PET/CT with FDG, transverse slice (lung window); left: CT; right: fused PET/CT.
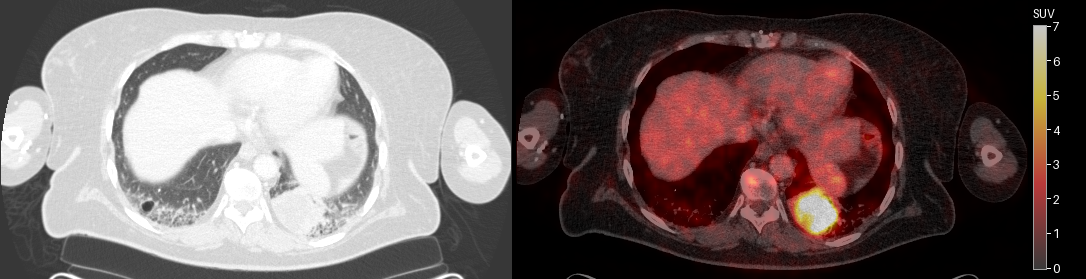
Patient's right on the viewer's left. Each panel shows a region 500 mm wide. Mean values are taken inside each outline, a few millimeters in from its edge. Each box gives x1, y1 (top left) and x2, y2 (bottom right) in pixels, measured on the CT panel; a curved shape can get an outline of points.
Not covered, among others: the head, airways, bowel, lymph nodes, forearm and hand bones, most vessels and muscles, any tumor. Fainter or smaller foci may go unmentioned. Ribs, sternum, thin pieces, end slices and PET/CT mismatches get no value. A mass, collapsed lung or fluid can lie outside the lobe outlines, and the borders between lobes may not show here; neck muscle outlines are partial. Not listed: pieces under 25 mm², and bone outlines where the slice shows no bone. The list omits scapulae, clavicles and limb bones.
Lower chest and upper abdomen.
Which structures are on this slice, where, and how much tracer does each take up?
On this slice:
Liver: x1=124 y1=71 x2=228 y2=178 and x1=289 y1=121 x2=342 y2=155; SUVmean 2.0
Left lower lobe: outline 366,130 374,131 377,145 377,164 370,194 344,226 318,237 325,230 329,212 323,199 348,187 365,164 368,154 and x1=269 y1=151 x2=293 y2=194; SUVmean 0.9
Right lower lobe: x1=112 y1=127 x2=240 y2=227; SUVmean 0.9
Right middle lobe: outline 183,44 227,49 196,72 171,69 146,78 139,85 136,100 126,111 122,126 114,129 121,90 132,71 155,54; SUVmean 0.5
Left upper lobe: x1=332 y1=67 x2=374 y2=130; SUVmean 0.7
Spleen: x1=297 y1=155 x2=328 y2=194
Myocardium: x1=264 y1=56 x2=336 y2=134; SUVmean 1.8
Left ventricle: x1=300 y1=62 x2=330 y2=100; SUVmean 2.2
Right ventricle: x1=226 y1=54 x2=305 y2=104; SUVmean 1.2
Aorta: x1=254 y1=155 x2=277 y2=178; SUVmean 1.6
Inferior vena cava: x1=208 y1=121 x2=236 y2=141; SUVmean 2.0
Left deep back muscles: x1=248 y1=222 x2=290 y2=251; SUVmean 0.8
Right deep back muscles: x1=191 y1=219 x2=239 y2=243; SUVmean 0.6
Sternum: x1=239 y1=35 x2=259 y2=47
Vertebrae (parts of two levels): x1=224 y1=168 x2=259 y2=197 and x1=226 y1=205 x2=239 y2=214 and x1=248 y1=207 x2=262 y2=215 and x1=224 y1=211 x2=262 y2=230
Right ribs: x1=118 y1=64 x2=134 y2=86 and x1=106 y1=111 x2=113 y2=138 and x1=107 y1=161 x2=116 y2=187 and x1=213 y1=196 x2=227 y2=217 and x1=126 y1=208 x2=159 y2=232
Left ribs: x1=331 y1=51 x2=353 y2=70 and x1=372 y1=98 x2=380 y2=123 and x1=380 y1=142 x2=385 y2=167 and x1=361 y1=187 x2=377 y2=215 and x1=260 y1=200 x2=271 y2=222 and x1=311 y1=233 x2=344 y2=246
Focal uptake in the chest, left of the midline, next to the left lower lobe, at x1=279 y1=189 x2=322 y2=234: peak above SUV 7, the top of the scale.